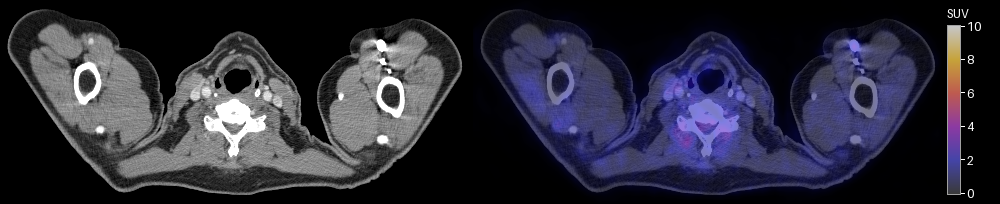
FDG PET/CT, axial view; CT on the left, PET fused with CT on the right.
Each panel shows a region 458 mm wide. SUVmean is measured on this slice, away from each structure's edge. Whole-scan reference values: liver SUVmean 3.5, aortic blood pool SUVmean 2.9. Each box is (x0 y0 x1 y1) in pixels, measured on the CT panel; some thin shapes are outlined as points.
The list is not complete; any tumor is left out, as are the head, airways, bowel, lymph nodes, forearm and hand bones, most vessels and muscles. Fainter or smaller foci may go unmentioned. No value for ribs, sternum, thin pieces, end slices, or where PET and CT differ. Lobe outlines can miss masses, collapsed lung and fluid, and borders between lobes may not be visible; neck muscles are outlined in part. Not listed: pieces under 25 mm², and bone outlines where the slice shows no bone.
Middle of the neck.
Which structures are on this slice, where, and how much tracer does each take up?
Left paraspinal muscles (part), (241 138 265 162), mean SUV 1.9. Right paraspinal muscles (part), (198 140 222 159), mean SUV 2.2. Left humerus, (377 76 404 117), mean SUV 0.4. Right humerus (74 61 100 104): mean SUV 0.7. The left scapula is at (378 136 387 143). Right scapula at (96 127 102 132). Cervical vertebrae (parts of two levels): (221 100 245 111) and outline 218,106 222,107 224,114 232,117 242,115 248,107 253,120 265,115 262,121 265,128 247,131 237,143 237,153 229,154 230,143 226,137 220,131 207,130 204,123 204,117 213,120 220,117 216,110.